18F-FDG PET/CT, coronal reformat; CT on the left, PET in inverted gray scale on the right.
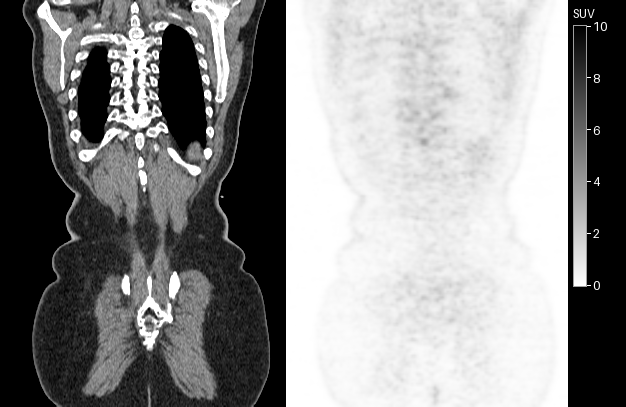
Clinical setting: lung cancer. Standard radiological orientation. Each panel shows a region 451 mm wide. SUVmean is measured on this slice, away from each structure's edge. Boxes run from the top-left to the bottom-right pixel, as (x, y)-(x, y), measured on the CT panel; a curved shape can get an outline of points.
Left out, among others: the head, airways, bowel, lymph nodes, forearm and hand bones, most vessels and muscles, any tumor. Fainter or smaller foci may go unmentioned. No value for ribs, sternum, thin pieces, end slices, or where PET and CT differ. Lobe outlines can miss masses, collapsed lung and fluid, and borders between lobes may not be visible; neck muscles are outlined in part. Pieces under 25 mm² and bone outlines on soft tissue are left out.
The plane lies in the back part of the trunk.
| Structure | Location | Uptake |
|---|---|---|
| lower lobe of the left lung | (157, 47)-(205, 145) | mean SUV 0.8 |
| lower lobe of the right lung | (78, 60)-(111, 142) | mean SUV 0.7 |
| upper lobe of the left lung | (162, 24)-(193, 48) | mean SUV 0.8 |
| upper lobe of the right lung | (87, 47)-(106, 63) | - |
| spleen | (187, 143)-(200, 162) | - |
| left paraspinal muscles | (144, 141)-(190, 230) and (154, 251)-(169, 301) and (139, 0)-(155, 23) | mean SUV 1.1 |
| right paraspinal muscles | (95, 139)-(137, 217) and (112, 0)-(129, 35) and (132, 259)-(146, 305) | mean SUV 1.0 |
| left gluteus maximus | (163, 270)-(212, 397) | mean SUV 0.7 |
| right gluteus maximus | (89, 276)-(132, 393) | mean SUV 0.7 |
| left iliac bone | (168, 272)-(179, 297) | - |
| right iliac bone | (121, 274)-(128, 293) | - |
| sacrum and coccyx | (137, 287)-(172, 350) | mean SUV 1.0 |
| right clavicle | (52, 0)-(68, 3) | - |
| left humerus | (211, 0)-(239, 16) | mean SUV 0.7 |
| left scapula | outline (193, 0) (210, 0) (213, 7) (225, 15) (222, 24) (222, 37) (228, 72) (225, 93) (221, 102) (218, 102) (215, 98) (217, 66) (211, 24) (203, 12) (192, 10) | mean SUV 1.3 |
| right scapula | outline (45, 0) (53, 20) (60, 29) (63, 32) (67, 28) (70, 30) (62, 45) (62, 87) (60, 85) (61, 39) (45, 19) (38, 16) (37, 12) | mean SUV 1.1 |
| vertebrae (parts of 12 levels) | (130, 2)-(138, 12) and (130, 15)-(139, 25) and (148, 23)-(155, 31) and (128, 28)-(143, 38) and (114, 34)-(153, 52) and (118, 51)-(135, 65) and (137, 51)-(150, 63) and (119, 62)-(132, 78) and (138, 62)-(148, 76) and (120, 75)-(130, 89) and (138, 75)-(148, 87) and (119, 90)-(131, 110) and (138, 90)-(147, 106) and (117, 105)-(152, 128) and (135, 128)-(158, 149) and (118, 131)-(128, 140) and (153, 144)-(158, 151) and (139, 158)-(142, 166) and (139, 171)-(146, 185) | mean SUV 1.9 |
| right ribs | (93, 24)-(100, 27) and (81, 34)-(113, 44) and (108, 49)-(116, 57) and (75, 53)-(85, 61) and (110, 62)-(118, 70) and (70, 71)-(78, 80) and (111, 77)-(119, 85) and (68, 88)-(75, 100) and (110, 94)-(119, 104) and (107, 109)-(119, 119) and (68, 111)-(75, 121) and (103, 128)-(117, 143) and (70, 131)-(78, 142) and (79, 150)-(89, 160) | - |
| left ribs | (170, 13)-(180, 18) and (157, 23)-(166, 29) and (187, 26)-(196, 37) and (154, 38)-(161, 44) and (196, 43)-(203, 53) and (151, 51)-(158, 59) and (199, 60)-(207, 68) and (150, 64)-(158, 72) and (203, 75)-(208, 85) and (150, 77)-(156, 85) and (204, 90)-(210, 100) and (149, 92)-(157, 100) and (151, 105)-(160, 115) and (206, 107)-(211, 117) and (156, 122)-(166, 132) and (206, 128)-(213, 138) and (204, 148)-(211, 158) and (167, 148)-(179, 162) and (189, 167)-(200, 175) | - |